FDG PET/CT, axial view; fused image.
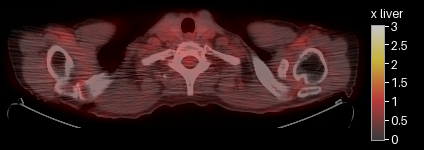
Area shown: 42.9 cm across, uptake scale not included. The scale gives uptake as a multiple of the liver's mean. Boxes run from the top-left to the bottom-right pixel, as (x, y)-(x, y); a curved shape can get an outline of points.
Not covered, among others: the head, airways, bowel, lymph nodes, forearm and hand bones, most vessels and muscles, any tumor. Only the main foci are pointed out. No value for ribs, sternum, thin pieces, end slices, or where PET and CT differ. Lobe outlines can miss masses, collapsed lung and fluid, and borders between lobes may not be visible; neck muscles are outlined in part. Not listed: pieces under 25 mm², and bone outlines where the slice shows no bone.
Level of the thoracic inlet.
| Structure | Location |
|---|---|
| left thyroid lobe | (196, 22)-(205, 36) |
| right thyroid lobe | (172, 21)-(181, 37) |
| left deep back muscles | (195, 73)-(215, 92) |
| right deep back muscles | (163, 73)-(184, 91) |
| left clavicle | (256, 62)-(288, 97) |
| right clavicle | (77, 75)-(105, 97) |
| left humerus | (293, 47)-(326, 84) |
| right humerus | (47, 45)-(72, 83) |
| left scapula | (298, 84)-(320, 96) and (277, 61)-(287, 79) |
| right scapula | (55, 83)-(77, 97) |
| vertebrae (parts of two levels) | (179, 42)-(195, 47) and outline (196, 47) (202, 49) (204, 57) (210, 63) (197, 74) (192, 83) (192, 93) (188, 94) (184, 76) (166, 63) (174, 57) (177, 49) (189, 51) |
| right rib | (142, 51)-(170, 64) |
| left rib | (206, 47)-(238, 64) |